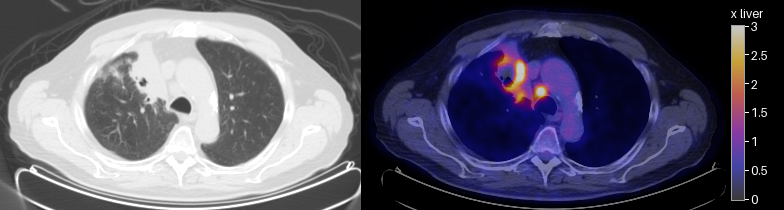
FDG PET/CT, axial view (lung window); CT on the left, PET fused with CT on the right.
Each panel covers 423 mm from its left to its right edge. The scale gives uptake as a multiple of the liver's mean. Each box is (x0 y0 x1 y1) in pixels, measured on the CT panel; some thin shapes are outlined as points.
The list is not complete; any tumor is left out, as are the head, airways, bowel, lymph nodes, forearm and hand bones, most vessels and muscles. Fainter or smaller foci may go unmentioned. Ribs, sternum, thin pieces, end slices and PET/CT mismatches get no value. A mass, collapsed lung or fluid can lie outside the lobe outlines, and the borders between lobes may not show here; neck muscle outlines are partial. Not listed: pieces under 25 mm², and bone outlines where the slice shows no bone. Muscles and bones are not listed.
Chest.
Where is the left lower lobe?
At (201 144 241 166).
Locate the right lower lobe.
Outline 162,143 155,152 139,160 128,160 117,154 141,153 144,150 155,148.
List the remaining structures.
Left upper lobe: (196 38 284 162); mean uptake 0.2 times the liver's
Right upper lobe: (84 52 178 154); mean uptake 0.4 times the liver's
Aorta: (176 58 218 140); mean uptake 0.8 times the liver's
An area of increased uptake lies in the chest, right of the midline, next to the right upper lobe, covering (129 53 162 103); peak above 3 times the liver's mean, the top of the scale. There is a focus of increased uptake in the chest, near the midline, next to the aorta (peak above 3 times the liver's mean, the top of the scale), at (165 84 182 106).